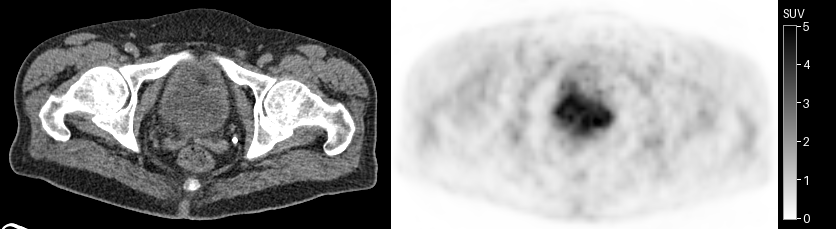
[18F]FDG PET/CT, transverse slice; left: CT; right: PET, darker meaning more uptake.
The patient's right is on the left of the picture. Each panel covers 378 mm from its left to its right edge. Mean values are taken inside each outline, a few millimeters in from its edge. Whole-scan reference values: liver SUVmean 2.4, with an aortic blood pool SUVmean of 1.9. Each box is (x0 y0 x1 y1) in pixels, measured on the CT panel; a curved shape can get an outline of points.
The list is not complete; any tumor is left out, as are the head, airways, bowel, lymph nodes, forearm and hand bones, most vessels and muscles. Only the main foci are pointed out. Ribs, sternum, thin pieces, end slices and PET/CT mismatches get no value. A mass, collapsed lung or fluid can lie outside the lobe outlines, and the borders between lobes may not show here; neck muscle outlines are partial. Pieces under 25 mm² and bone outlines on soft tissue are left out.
Pelvic level.
| Structure | Location | Uptake |
|---|---|---|
| urinary bladder | (162 63 228 132) | peak above SUV 5, the top of the scale |
| left femoral artery | (265 53 272 62) | - |
| right femoral artery | (124 43 132 51) | - |
| left femoral vein | (257 55 266 66) | - |
| right femoral vein | (131 46 138 56) | - |
| left gluteus maximus | (213 153 357 197) | SUVmean 0.7 |
| right gluteus maximus | outline 37,140 95,144 161,178 167,184 167,194 164,197 150,196 92,169 37,156 33,148 | SUVmean 0.6 |
| left iliopsoas | (279 55 315 85) | SUVmean 0.7 |
| right iliopsoas | (85 43 118 60) | SUVmean 0.9 |
| left acetabulum, superior pubic ramus and ischium | outline 213,55 275,80 270,91 264,93 261,109 273,120 292,127 289,137 274,143 263,154 248,159 254,136 253,92 246,85 230,79 211,59 | SUVmean 1.3 |
| right acetabulum, superior pubic ramus and ischium | outline 179,52 187,52 192,57 177,62 164,76 148,80 136,92 132,118 136,151 96,125 93,120 96,113 112,112 124,103 121,106 126,106 130,100 130,86 124,77 122,79 124,75 120,67 155,63 | SUVmean 1.2 |
| coccyx or lowest sacrum | (187 180 198 189) | - |
| left femur | (264 79 354 154) | SUVmean 0.8 |
| right femur | (39 66 127 140) | SUVmean 1.0 |
On PET there is increased uptake at (165 94 218 130), in or next to the urinary bladder (peak above SUV 5, the top of the scale).